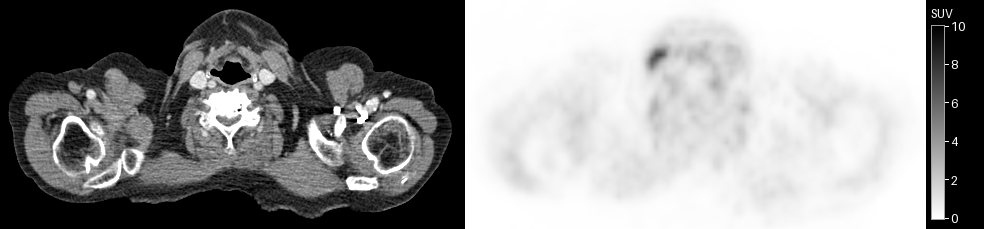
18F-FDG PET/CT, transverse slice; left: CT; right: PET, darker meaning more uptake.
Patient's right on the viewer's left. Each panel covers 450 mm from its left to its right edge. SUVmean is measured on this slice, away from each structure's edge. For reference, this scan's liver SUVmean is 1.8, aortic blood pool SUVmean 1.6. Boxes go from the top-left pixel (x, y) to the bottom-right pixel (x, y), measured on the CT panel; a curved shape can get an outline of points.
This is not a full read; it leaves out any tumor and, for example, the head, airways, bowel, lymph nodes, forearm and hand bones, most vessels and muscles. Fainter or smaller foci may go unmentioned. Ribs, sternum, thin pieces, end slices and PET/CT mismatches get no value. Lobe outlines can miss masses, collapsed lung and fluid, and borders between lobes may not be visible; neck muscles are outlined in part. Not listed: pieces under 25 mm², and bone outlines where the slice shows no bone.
Level of the middle cervical spine.
Left deep back muscles (part) (238, 134) to (260, 157): SUVmean 1.0. The right deep back muscles (part) are at (207, 143) to (215, 151). The left clavicle is at (309, 122) to (346, 161), SUVmean 0.8. Right clavicle, (119, 149) to (143, 173), SUVmean 0.7. The left humerus is at (360, 115) to (414, 173), SUVmean 0.3. The right humerus is at (53, 115) to (104, 176), SUVmean 0.6. Left scapula, (347, 176) to (377, 190) and (333, 126) to (342, 142), SUVmean 0.5. Right scapula (85, 160) to (121, 188): SUVmean 0.4. Cervical vertebrae (parts of two levels), (215, 86) to (241, 100) and outline (240, 94) (249, 100) (244, 108) (247, 111) (258, 109) (258, 120) (255, 125) (241, 125) (232, 134) (232, 151) (229, 153) (227, 137) (215, 125) (204, 127) (199, 122) (201, 115) (198, 112) (208, 114) (212, 111) (212, 106) (204, 102) (210, 95) (229, 101), SUVmean 1.4.
There is a focus of increased uptake in the middle of the neck, right of the midline, in front of the spine (peak SUV 7.1 in this picture), at (181, 44) to (205, 71). Focal uptake in the middle of the neck, left of the midline, in front of the spine, at (245, 77) to (255, 89): peak SUV 3.4 in this picture. There is a focus of increased uptake in the middle of the neck, near the midline, in front of the spine (peak SUV 3.1 in this picture), at (223, 45) to (241, 60). There is a focus of increased uptake in the middle of the neck, far right of the midline (peak SUV 2.9 in this picture), at (186, 101) to (193, 115).